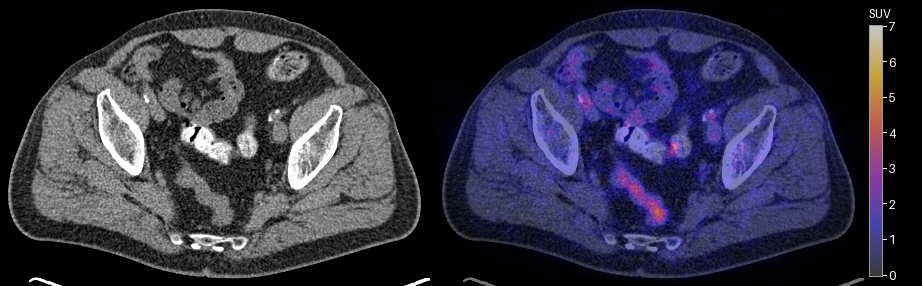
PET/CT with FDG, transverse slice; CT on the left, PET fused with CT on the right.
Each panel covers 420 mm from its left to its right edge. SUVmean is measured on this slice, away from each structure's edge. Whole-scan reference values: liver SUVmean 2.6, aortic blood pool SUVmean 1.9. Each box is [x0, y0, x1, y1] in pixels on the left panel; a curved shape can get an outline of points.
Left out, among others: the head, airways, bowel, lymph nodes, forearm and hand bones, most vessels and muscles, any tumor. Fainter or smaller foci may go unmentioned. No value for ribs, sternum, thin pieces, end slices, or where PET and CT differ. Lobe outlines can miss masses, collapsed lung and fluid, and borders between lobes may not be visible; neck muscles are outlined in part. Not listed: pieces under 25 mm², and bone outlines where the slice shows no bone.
Pelvic level.
Left external iliac artery at [268, 108, 287, 121]. Right external iliac artery at [143, 86, 155, 102]. Left external iliac vein, [273, 118, 287, 142], SUVmean about 1.8, below the liver. Right external iliac vein at [150, 102, 166, 121]. The left gluteus maximus is at [248, 202, 390, 254], SUVmean about 0.7. Right gluteus maximus, [33, 174, 170, 248], SUVmean about 0.6. Left gluteus medius, [302, 118, 390, 205], SUVmean about 0.8. Right gluteus medius [40, 103, 92, 181] and [111, 183, 121, 190]: SUVmean about 0.9. Left gluteus minimus, outline 356,112 363,114 367,121 359,132 355,153 326,181 317,184 317,175 342,144 345,120, SUVmean about 0.9. Right gluteus minimus, outline 74,95 81,95 89,103 93,133 112,155 116,167 100,161 80,144 70,114 70,100, SUVmean about 0.9. Left iliopsoas [290, 86, 355, 136]: SUVmean about 0.9. The right iliopsoas is at outline 91,74 112,75 132,89 145,103 145,121 136,124 109,90 88,87 85,80, SUVmean about 0.8. Left ilium [288, 105, 341, 188]: SUVmean about 1.3. Right ilium, [97, 89, 144, 174], SUVmean about 1.2. Sacrum [190, 234, 246, 250] and [171, 234, 182, 244]: SUVmean about 0.8.